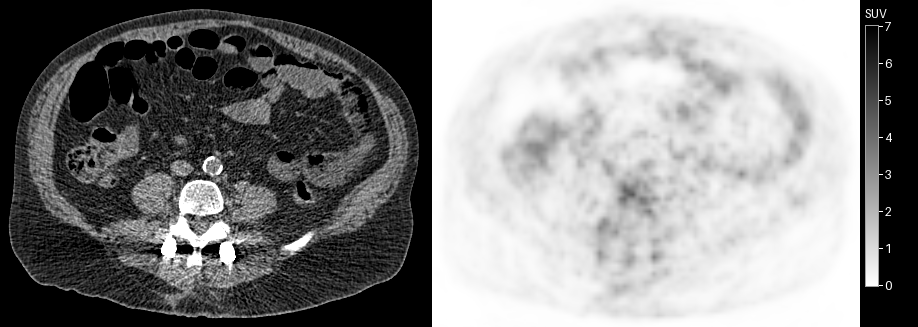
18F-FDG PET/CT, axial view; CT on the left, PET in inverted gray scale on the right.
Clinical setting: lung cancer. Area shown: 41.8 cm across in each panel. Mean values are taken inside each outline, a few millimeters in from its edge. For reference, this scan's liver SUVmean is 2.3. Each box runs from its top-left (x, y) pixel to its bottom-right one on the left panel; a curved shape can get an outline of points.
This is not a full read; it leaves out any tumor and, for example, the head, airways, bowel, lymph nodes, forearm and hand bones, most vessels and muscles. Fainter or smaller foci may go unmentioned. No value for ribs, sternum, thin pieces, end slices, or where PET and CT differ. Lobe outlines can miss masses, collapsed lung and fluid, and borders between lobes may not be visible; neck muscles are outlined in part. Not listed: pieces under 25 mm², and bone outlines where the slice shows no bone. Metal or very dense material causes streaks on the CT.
Level of the iliac crests.
| Structure | Location | Uptake |
|---|---|---|
| aorta | (203, 157) to (222, 174) | SUVmean about 2.0, similar to the liver |
| inferior vena cava | (170, 160) to (193, 176) | SUVmean about 1.9, below the liver |
| left deep back muscles | (206, 249) to (271, 288) | SUVmean about 0.9 |
| right deep back muscles | (120, 229) to (193, 286) | SUVmean about 0.8 |
| left psoas | (234, 183) to (274, 219) | SUVmean about 1.1 |
| right psoas | (133, 174) to (173, 213) | SUVmean about 0.9 |
| left ilium | outline (315, 229) (316, 233) (300, 250) (293, 254) (281, 253) (281, 247) | - |
| vertebrae (parts of two levels) | (180, 180) to (222, 216) and outline (180, 220) (185, 221) (188, 230) (197, 237) (202, 237) (215, 224) (225, 232) (225, 236) (209, 240) (200, 249) (200, 265) (187, 262) (194, 253) (190, 241) (170, 231) and (220, 223) to (228, 231) | SUVmean about 2.8 |